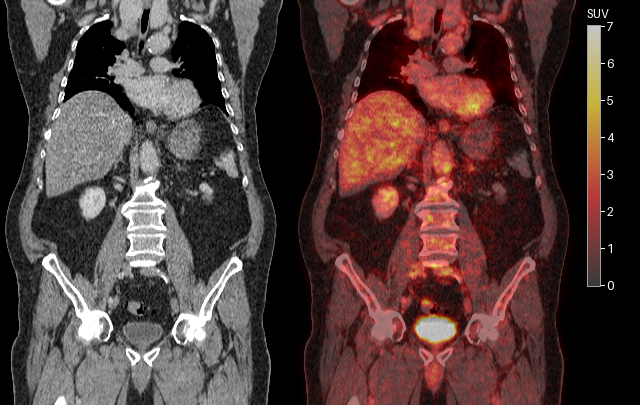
[18F]FDG PET/CT, coronal reformat; left: CT; right: fused PET/CT.
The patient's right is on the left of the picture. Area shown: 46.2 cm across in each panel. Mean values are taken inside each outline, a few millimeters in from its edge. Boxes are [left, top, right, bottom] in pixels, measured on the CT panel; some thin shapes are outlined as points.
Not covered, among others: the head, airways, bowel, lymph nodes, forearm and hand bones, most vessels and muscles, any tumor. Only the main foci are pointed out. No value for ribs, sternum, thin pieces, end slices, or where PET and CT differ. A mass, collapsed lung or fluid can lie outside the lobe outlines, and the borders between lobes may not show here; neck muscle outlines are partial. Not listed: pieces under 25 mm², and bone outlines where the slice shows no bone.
The plane lies in the middle of the trunk.
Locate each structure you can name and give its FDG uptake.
Structures:
Left adrenal: [177, 163, 184, 171]
Right adrenal: [113, 152, 123, 170]
Bladder: [123, 321, 162, 342]; peak above the display maximum of SUV 7
Left kidney: [199, 182, 212, 200]
Right kidney: [79, 187, 105, 216]; mean SUV 3.0
Liver: [45, 90, 131, 196]; mean SUV 2.9
Lower lobe of the left lung: [223, 109, 227, 115] and [202, 103, 206, 106]
Lower lobe of the right lung: outline 115,84 119,86 119,93 127,99 131,110 120,106 114,96 100,89 78,91 87,86 109,86 110,88 and [64, 92, 76, 98]
Middle lobe of the right lung: [65, 69, 114, 93]; mean SUV 0.7
Upper lobe of the left lung: [172, 22, 224, 110]; mean SUV 0.7
Upper lobe of the right lung: [73, 21, 123, 68]; mean SUV 0.7
Spleen: [216, 152, 237, 177]
Stomach with its contents: [163, 120, 201, 158]; mean SUV 1.3
Left lobe of the thyroid: [156, 0, 164, 6]
Heart muscle: [163, 81, 199, 119]; mean SUV 2.7
Left atrium: [126, 77, 168, 110]; mean SUV 2.5
Left ventricle: [164, 88, 186, 110]; mean SUV 3.6
Aorta: [139, 141, 158, 173] and [147, 34, 168, 53]; mean SUV 2.7
Left iliac artery: [155, 268, 161, 273]
Right iliac artery: [118, 272, 123, 278] and [108, 296, 112, 301]
Left iliac vein: [140, 266, 155, 275] and [170, 298, 178, 312]; mean SUV 2.8
Right common iliac vein: [122, 262, 130, 273]
Right iliac vein: [108, 296, 118, 308]
Portal or splenic vein: [209, 171, 213, 175]
Pulmonary artery: [115, 62, 142, 76] and [150, 58, 166, 72]; mean SUV 1.7
Left gluteus medius: [232, 276, 246, 318]; mean SUV 0.9
Right gluteus medius: [36, 283, 50, 314]; mean SUV 0.8
Left gluteus minimus: [218, 279, 234, 323]; mean SUV 0.9
Right gluteus minimus: [48, 274, 65, 312]; mean SUV 0.9
Left iliopsoas muscle: outline 167,206 169,206 189,249 192,275 195,283 206,281 221,262 226,259 228,261 219,280 205,294 198,308 191,312 181,310 177,292 167,271 167,225 164,220 164,212 and [202, 334, 220, 365]; mean SUV 1.2
Right iliopsoas muscle: outline 118,210 125,223 126,236 121,265 111,288 105,296 105,303 102,308 91,310 82,294 64,275 61,264 73,276 78,274 89,283 93,283 97,273 101,246 112,226 115,212 and [65, 337, 80, 365]; mean SUV 1.2
Left iliac bone, acetabulum and superior pubic ramus: outline 232,257 237,257 241,262 240,269 227,277 217,299 213,302 209,318 200,320 196,324 190,340 177,342 174,338 171,338 170,332 179,315 187,313 197,319 199,318 200,307 207,294 220,280; mean SUV 1.5
Left pubis: [143, 347, 159, 365]; mean SUV 1.3
Right pelvic bone around the acetabulum: outline 49,253 55,255 59,269 79,292 86,308 89,311 107,313 112,326 112,335 107,340 101,340 91,333 82,319 77,316 70,296 63,290 56,276 42,265 44,257; mean SUV 1.5
Right pubis: [126, 347, 139, 365]; mean SUV 1.8
Left femur: [194, 328, 205, 342]
Right femur: [78, 322, 92, 340] and [54, 396, 65, 404]
Right humerus: [48, 0, 65, 5]
Vertebrae (parts of four levels): [122, 182, 163, 209] and [124, 210, 165, 230] and [126, 234, 163, 254] and [130, 262, 136, 265] and [144, 262, 151, 263]; mean SUV 2.8
Right ribs: [94, 15, 107, 21] and [80, 26, 88, 33] and [71, 41, 76, 50] and [68, 60, 72, 70] and [61, 77, 66, 85] and [59, 92, 63, 102] and [52, 109, 58, 119] and [44, 129, 50, 140] and [40, 150, 43, 156]
Left ribs: [181, 15, 194, 21] and [202, 26, 210, 33] and [213, 39, 217, 46] and [216, 54, 220, 65] and [218, 73, 223, 80] and [221, 88, 228, 98] and [226, 105, 232, 115] and [230, 126, 237, 134] and [238, 144, 242, 151] and [243, 176, 246, 183]
Increased uptake in or close to the right kidney lies at [91, 193, 97, 200]; SUV up to 4.7 here.